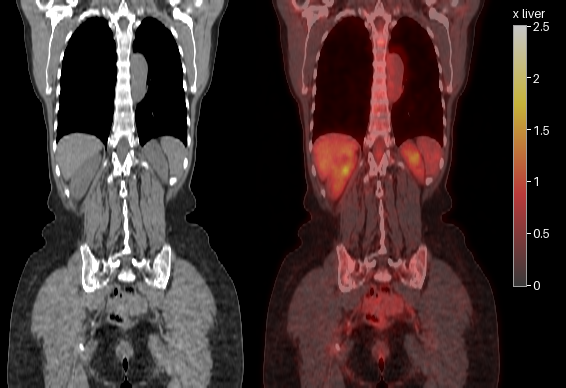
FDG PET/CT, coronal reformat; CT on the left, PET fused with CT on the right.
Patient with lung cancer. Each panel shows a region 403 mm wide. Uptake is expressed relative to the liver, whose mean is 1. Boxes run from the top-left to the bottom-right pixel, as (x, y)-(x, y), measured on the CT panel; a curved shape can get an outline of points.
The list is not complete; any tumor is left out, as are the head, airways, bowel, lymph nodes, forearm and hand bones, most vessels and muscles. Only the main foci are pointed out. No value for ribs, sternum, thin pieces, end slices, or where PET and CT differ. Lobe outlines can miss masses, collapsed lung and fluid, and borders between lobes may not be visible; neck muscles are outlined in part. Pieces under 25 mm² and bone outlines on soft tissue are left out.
The plane lies in the back part of the trunk.
Outlined structures:
- Left kidney: (146, 141)-(166, 177); about 1.1 x liver
- Right kidney: (70, 160)-(96, 196); about 1.2 x liver
- Liver: (57, 135)-(102, 177); mean uptake on this slice 1.0 times the whole liver's mean
- Lower lobe of the left lung: (136, 59)-(186, 143); about 0.2 x liver
- Lower lobe of the right lung: (56, 59)-(115, 143); about 0.2 x liver
- Upper lobe of the left lung: (133, 16)-(180, 65); about 0.2 x liver
- Upper lobe of the right lung: (61, 16)-(115, 80); about 0.2 x liver
- Spleen: (160, 138)-(183, 174); about 0.7 x liver
- Aorta: (130, 53)-(148, 102); about 0.7 x liver
- Left paraspinal muscles: (128, 169)-(164, 252) and (127, 0)-(142, 12); about 0.2 x liver
- Right paraspinal muscles: (84, 181)-(122, 256) and (103, 0)-(118, 12); about 0.3 x liver
- Left gluteus maximus: (152, 260)-(211, 387); about 0.2 x liver
- Right gluteus maximus: (34, 269)-(88, 387); about 0.2 x liver
- Right gluteus medius: (68, 250)-(81, 281); about 0.2 x liver
- Left iliac bone: (153, 244)-(170, 287); about 0.6 x liver
- Right iliac bone: (81, 244)-(97, 290); about 0.6 x liver
- Right ischium: (80, 344)-(83, 349)
- Sacrum: (95, 260)-(118, 287) and (132, 260)-(157, 284) and (119, 269)-(134, 281); about 0.5 x liver
- Left clavicle: (170, 0)-(181, 5)
- Right clavicle: (65, 0)-(76, 8)
- Left humerus: (196, 0)-(203, 5)
- Right humerus: (36, 0)-(52, 12)
- Left scapula: outline (174, 6) (177, 6) (177, 8) (178, 9) (180, 9) (180, 12) (181, 13) (186, 13) (187, 12) (187, 9) (190, 9) (190, 15) (192, 19) (192, 37) (193, 38) (194, 43) (195, 44) (195, 71) (196, 72) (196, 74) (195, 75) (195, 93) (192, 93) (192, 91) (191, 90) (191, 88) (193, 87) (193, 84) (194, 83) (194, 78) (195, 77) (195, 69) (193, 65) (193, 56) (194, 55) (194, 50) (193, 49) (193, 38) (192, 37) (192, 34) (191, 33) (190, 28) (188, 27) (188, 25) (186, 24) (186, 22) (185, 21) (180, 21) (180, 19) (179, 18) (174, 18)
- Right scapula: outline (66, 3) (71, 6) (72, 12) (70, 18) (62, 18) (52, 31) (47, 66) (47, 83) (50, 93) (46, 93) (46, 66) (52, 30) (50, 19) (46, 18) (46, 13) (53, 6) (65, 6); about 0.3 x liver
- Vertebrae (parts of 17 levels): (119, 0)-(126, 8) and (103, 6)-(134, 18) and (137, 6)-(142, 15) and (112, 19)-(133, 37) and (117, 38)-(130, 52) and (117, 50)-(129, 65) and (118, 66)-(128, 74) and (117, 75)-(129, 87) and (116, 91)-(130, 102) and (114, 103)-(133, 118) and (113, 116)-(134, 134) and (127, 131)-(133, 146) and (111, 135)-(121, 146) and (111, 150)-(137, 174) and (108, 175)-(112, 184) and (119, 181)-(126, 196) and (123, 200)-(126, 215) and (124, 216)-(127, 231) and (124, 232)-(128, 243) and (122, 244)-(129, 252) and (115, 253)-(119, 256); about 0.8 x liver
- Right ribs: (81, 9)-(99, 18) and (109, 22)-(114, 27) and (66, 31)-(70, 40) and (60, 53)-(63, 62) and (58, 69)-(60, 77) and (56, 84)-(59, 96) and (56, 103)-(58, 112) and (54, 122)-(56, 130) and (108, 138)-(112, 146) and (53, 141)-(55, 149) and (103, 163)-(107, 168) and (56, 166)-(58, 174)
- Left ribs: (133, 19)-(140, 27) and (171, 28)-(176, 37) and (179, 47)-(182, 55) and (182, 63)-(185, 71) and (183, 81)-(186, 90) and (186, 100)-(189, 109) and (187, 116)-(189, 124) and (188, 135)-(189, 146) and (133, 138)-(138, 146) and (184, 160)-(187, 165) and (141, 160)-(147, 171) and (171, 178)-(175, 184)